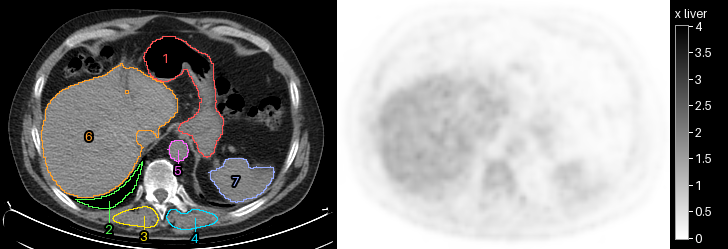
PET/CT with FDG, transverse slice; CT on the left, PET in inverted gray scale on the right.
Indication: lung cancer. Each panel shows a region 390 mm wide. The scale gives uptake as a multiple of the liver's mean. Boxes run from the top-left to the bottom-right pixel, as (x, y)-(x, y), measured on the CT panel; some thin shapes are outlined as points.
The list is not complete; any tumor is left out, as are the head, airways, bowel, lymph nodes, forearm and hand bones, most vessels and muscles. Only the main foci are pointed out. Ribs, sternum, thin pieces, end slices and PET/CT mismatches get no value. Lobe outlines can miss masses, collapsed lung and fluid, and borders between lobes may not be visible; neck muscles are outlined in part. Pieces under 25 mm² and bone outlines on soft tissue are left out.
Level of the lung bases and upper abdomen.
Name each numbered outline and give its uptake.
1: stomach, mean uptake 0.3 times the liver's
2: right lower lobe
3: right deep back muscles, mean uptake 0.4 times the liver's
4: left deep back muscles, mean uptake 0.4 times the liver's
5: aorta, mean uptake 0.7 times the liver's
6: liver, here 1.0 times the whole liver's mean
7: spleen, mean uptake 0.7 times the liver's
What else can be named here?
Inferior vena cava: (137, 131)-(155, 146)
Portal and splenic vein: (229, 145)-(236, 152)
Vertebrae (parts of two levels): (144, 160)-(186, 211) and (153, 204)-(165, 218); mean uptake 1.0 times the liver's
Right ribs: (35, 77)-(42, 95) and (32, 129)-(39, 150) and (53, 187)-(76, 208) and (138, 188)-(141, 195)
Left ribs: (291, 82)-(297, 103) and (286, 142)-(297, 168) and (177, 186)-(193, 205) and (231, 199)-(263, 216)